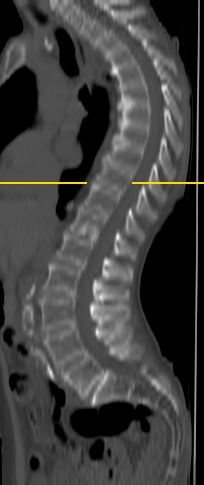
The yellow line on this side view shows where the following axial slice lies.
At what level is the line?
The line crosses the T10 vertebral body.
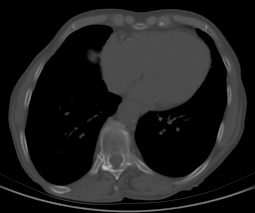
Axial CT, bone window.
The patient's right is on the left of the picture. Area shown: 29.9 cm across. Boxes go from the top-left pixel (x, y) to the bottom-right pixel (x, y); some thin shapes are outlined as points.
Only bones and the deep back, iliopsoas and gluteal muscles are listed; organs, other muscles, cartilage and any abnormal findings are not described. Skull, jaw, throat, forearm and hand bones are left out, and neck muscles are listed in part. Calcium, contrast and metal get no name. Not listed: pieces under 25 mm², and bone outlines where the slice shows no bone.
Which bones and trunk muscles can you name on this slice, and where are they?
| Structure | Location |
|---|---|
| part of T9 | (102, 167) to (125, 178) |
| T10 vertebra | (100, 124) to (133, 168) |
| left 5th rib | (203, 25) to (215, 38) |
| left 6th rib | (223, 58) to (230, 72) |
| left 7th rib | (227, 88) to (230, 105) |
| left 8th rib | (217, 124) to (223, 142) |
| left 9th rib | (174, 162) to (207, 184) |
| left 10th rib | (129, 152) to (153, 173) |
| right 5th rib | (66, 25) to (74, 33) |
| right 6th rib | (34, 64) to (42, 80) |
| right 7th rib | (24, 90) to (31, 108) |
| right 8th rib | (21, 133) to (28, 160) |
| right 9th rib | (51, 186) to (70, 193) |
| right 10th rib | (90, 155) to (101, 175) |
| sternum | (136, 24) to (144, 28) |
| left deep back muscles | (121, 172) to (161, 190) |
| right deep back muscles | (78, 175) to (112, 198) |